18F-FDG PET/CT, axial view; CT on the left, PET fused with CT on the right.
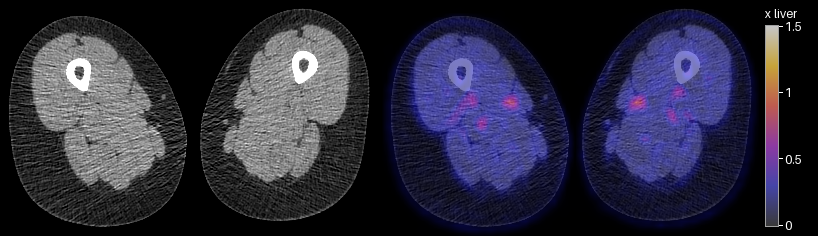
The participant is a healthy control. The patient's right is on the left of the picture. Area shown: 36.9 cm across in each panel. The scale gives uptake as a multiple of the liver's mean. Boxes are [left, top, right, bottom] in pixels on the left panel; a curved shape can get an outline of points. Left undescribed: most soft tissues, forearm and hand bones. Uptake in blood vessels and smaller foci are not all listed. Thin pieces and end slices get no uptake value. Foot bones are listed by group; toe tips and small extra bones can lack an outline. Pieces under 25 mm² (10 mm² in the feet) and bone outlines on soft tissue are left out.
Thigh level.
Left femur [292, 50, 317, 83]: mean uptake 0.2 times the liver's. Right femur, [66, 58, 91, 91], mean uptake 0.2 times the liver's.